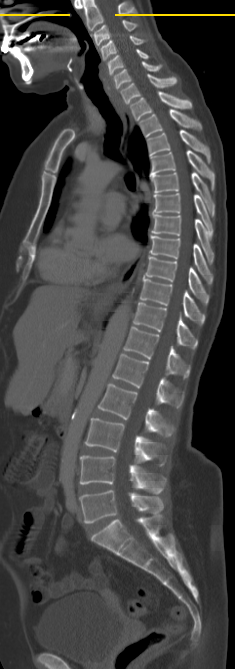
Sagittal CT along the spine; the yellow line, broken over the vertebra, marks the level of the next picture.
The line runs through the body of C2.
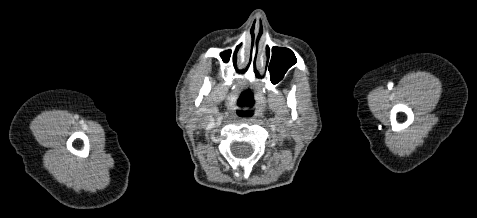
Transverse CT slice, soft-tissue window.
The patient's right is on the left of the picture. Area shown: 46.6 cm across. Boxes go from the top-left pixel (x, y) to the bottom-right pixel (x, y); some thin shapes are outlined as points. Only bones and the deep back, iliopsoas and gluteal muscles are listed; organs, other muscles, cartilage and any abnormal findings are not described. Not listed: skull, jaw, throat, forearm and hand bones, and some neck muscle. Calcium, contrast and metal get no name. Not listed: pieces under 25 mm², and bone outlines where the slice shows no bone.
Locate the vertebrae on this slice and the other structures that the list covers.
The C2 vertebra is at (219, 124) to (267, 177). Left humerus at (390, 104) to (413, 131). Right humerus: (67, 132) to (89, 157).